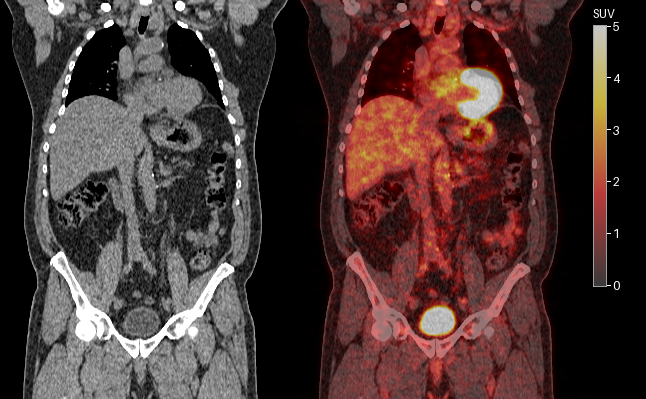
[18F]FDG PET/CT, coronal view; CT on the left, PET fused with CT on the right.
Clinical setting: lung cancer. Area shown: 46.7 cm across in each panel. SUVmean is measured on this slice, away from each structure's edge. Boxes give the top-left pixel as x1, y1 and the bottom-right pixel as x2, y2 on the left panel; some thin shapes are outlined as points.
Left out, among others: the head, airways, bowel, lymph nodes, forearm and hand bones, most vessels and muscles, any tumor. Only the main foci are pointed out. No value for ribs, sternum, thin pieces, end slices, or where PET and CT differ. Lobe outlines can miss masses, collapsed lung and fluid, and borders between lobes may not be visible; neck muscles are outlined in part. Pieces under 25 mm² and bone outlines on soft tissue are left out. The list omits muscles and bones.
The plane lies in the middle of the trunk.
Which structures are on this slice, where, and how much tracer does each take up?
Left adrenal gland: x1=159 y1=161 x2=170 y2=175. Urinary bladder x1=123 y1=307 x2=158 y2=334: peak above SUV 5, the top of the scale. The liver is at x1=49 y1=96 x2=128 y2=199 and x1=132 y1=131 x2=143 y2=154, SUVmean 2.2. Right middle lobe x1=65 y1=77 x2=116 y2=102: SUVmean 0.7, well below the liver. Left upper lobe, outline 173,24 177,24 183,30 192,32 201,46 208,52 209,61 217,79 219,95 222,97 223,108 219,106 218,99 208,91 204,82 193,70 176,68 171,65 168,32, SUVmean 0.6, well below the liver. The right upper lobe is at x1=71 y1=24 x2=123 y2=78, SUVmean 0.6, well below the liver. Pancreas at x1=178 y1=159 x2=189 y2=168. The spleen is at x1=223 y1=142 x2=234 y2=153. Stomach x1=152 y1=120 x2=201 y2=151: SUVmean 1.9, similar to the liver. Left thyroid lobe x1=148 y1=11 x2=157 y2=29: SUVmean 2.0, similar to the liver. Right thyroid lobe x1=130 y1=7 x2=139 y2=25: SUVmean 1.8, below the liver. Myocardium, outline 171,75 186,75 194,79 201,90 199,104 182,115 169,115 160,110 160,107 164,109 182,109 187,106 194,96 193,90 187,81 165,81, above SUV 5, the top of the scale. Left atrium x1=138 y1=79 x2=163 y2=104: SUVmean 2.6, above the liver. Right atrium, x1=124 y1=92 x2=146 y2=110, SUVmean 1.6, below the liver. Left ventricle x1=159 y1=81 x2=193 y2=108: above SUV 5, the top of the scale. Aorta, x1=139 y1=163 x2=156 y2=211 and x1=136 y1=39 x2=161 y2=53, SUVmean 1.9, similar to the liver. Left iliac artery: x1=145 y1=260 x2=156 y2=272 and x1=167 y1=296 x2=170 y2=301. Right iliac artery: x1=123 y1=260 x2=131 y2=272 and x1=113 y1=296 x2=117 y2=301. Left common iliac vein, x1=135 y1=247 x2=147 y2=267, SUVmean 1.4, below the liver. The left iliac vein is at x1=162 y1=298 x2=168 y2=310. Right common iliac vein, x1=127 y1=245 x2=136 y2=259, SUVmean 1.4, below the liver. Right iliac vein at x1=113 y1=300 x2=122 y2=308. The inferior vena cava is at x1=117 y1=105 x2=142 y2=244, SUVmean 1.6, below the liver. Portal and splenic vein: x1=171 y1=155 x2=179 y2=162. Pulmonary artery x1=136 y1=56 x2=160 y2=70: SUVmean 1.7, below the liver.